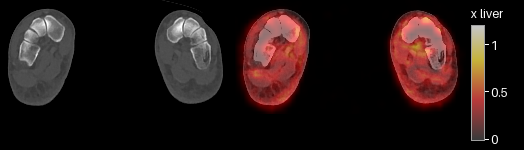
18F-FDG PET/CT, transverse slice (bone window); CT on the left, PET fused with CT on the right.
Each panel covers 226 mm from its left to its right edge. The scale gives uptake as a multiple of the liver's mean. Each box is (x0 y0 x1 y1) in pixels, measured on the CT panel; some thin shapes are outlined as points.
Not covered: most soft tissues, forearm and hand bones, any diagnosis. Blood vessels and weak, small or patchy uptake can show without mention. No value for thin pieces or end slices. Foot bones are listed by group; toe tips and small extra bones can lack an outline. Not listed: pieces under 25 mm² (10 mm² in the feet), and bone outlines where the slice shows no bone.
Ankle or foot level.
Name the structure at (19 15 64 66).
Right tarsal bones, mean uptake 0.2 times the liver's.
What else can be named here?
Left tarsal bones: (166 16 210 67); mean uptake 0.2 times the liver's